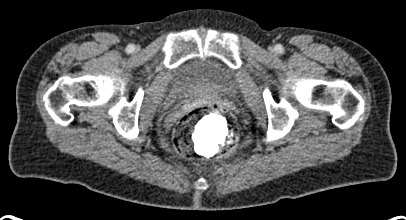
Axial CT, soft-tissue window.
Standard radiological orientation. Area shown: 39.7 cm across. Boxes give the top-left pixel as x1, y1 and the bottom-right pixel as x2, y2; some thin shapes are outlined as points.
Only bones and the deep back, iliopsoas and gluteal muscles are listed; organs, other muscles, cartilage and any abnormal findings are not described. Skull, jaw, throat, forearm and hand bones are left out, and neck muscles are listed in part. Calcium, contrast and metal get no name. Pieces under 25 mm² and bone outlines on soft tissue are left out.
Pelvic level.
| Structure | Location |
|---|---|
| left acetabulum and ischium | x1=264 y1=89 x2=297 y2=140 |
| left pubic bone | x1=204 y1=31 x2=241 y2=68 |
| right pubic bone | x1=164 y1=31 x2=201 y2=68 |
| right acetabulum and ischium | x1=110 y1=89 x2=143 y2=139 |
| coccyx or lowest sacrum | x1=198 y1=178 x2=206 y2=188 |
| left femur | x1=292 y1=78 x2=363 y2=128 |
| right femur | x1=43 y1=74 x2=123 y2=125 |
| left gluteus maximus | x1=219 y1=134 x2=355 y2=191 |
| right gluteus maximus | x1=51 y1=127 x2=181 y2=190 |
| left iliopsoas | x1=290 y1=54 x2=321 y2=73 |
| right iliopsoas | x1=88 y1=51 x2=121 y2=70 |